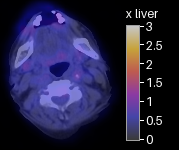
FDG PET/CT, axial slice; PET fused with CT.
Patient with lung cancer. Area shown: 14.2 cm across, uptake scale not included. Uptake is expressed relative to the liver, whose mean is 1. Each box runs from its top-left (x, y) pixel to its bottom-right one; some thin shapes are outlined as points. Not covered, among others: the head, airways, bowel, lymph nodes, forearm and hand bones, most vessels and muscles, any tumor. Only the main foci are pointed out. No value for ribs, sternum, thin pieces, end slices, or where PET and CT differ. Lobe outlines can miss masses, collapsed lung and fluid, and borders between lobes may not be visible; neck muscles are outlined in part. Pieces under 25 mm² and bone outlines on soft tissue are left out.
Level of the middle cervical spine.
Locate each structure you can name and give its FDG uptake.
Structures:
Cervical vertebrae (parts of two levels): (49, 80) to (68, 88) and (40, 82) to (81, 110)